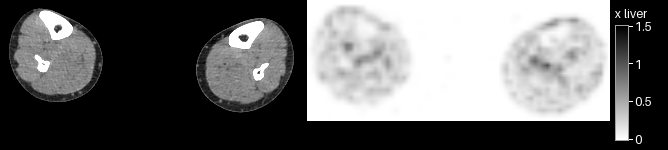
[18F]FDG PET/CT, axial view; CT on the left, PET in inverted gray scale on the right.
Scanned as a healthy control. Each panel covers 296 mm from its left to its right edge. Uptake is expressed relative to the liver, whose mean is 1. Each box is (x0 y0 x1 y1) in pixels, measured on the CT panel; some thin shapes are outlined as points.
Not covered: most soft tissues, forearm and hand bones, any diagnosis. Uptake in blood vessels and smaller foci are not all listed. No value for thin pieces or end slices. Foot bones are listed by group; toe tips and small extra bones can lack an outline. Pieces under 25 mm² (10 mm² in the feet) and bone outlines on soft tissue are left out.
Lower legs.
| Structure | Location | Uptake |
|---|---|---|
| left fibula | (253 63 267 80) | - |
| right fibula | (35 55 49 72) | - |
| left tibia | (229 21 263 49) | mean uptake 0.1 times the liver's |
| right tibia | (39 10 72 39) | mean uptake 0.1 times the liver's |